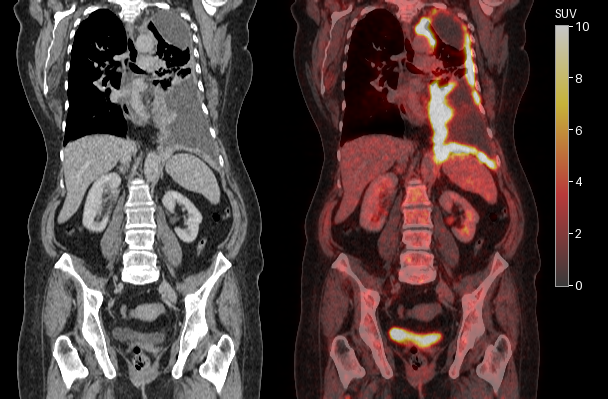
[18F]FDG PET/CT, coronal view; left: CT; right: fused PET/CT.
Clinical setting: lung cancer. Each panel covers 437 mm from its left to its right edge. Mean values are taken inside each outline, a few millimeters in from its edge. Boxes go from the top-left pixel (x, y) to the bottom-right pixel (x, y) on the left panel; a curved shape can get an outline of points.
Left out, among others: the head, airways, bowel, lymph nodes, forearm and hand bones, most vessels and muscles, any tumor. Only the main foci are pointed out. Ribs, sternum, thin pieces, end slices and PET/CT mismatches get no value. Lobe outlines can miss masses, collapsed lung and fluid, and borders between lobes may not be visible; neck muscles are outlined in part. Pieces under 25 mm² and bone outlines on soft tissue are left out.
The plane lies in the back part of the trunk.
Right adrenal gland: (117, 165) to (125, 173). The urinary bladder is at (112, 328) to (163, 342), peak above SUV 10, the top of the scale. Left kidney, (162, 191) to (201, 243), SUVmean 2.9, above the liver. Right kidney, (82, 172) to (120, 231), SUVmean 2.5, above the liver. Liver (57, 135) to (123, 222) and (132, 144) to (135, 153): SUVmean 2.1. The right lower lobe is at (63, 75) to (125, 145) and (110, 75) to (120, 87), SUVmean 0.6, well below the liver. Right middle lobe at (79, 81) to (88, 81). Left upper lobe (157, 34) to (185, 78) and (163, 79) to (167, 83) and (168, 77) to (171, 81): SUVmean 1.4, below the liver. Right upper lobe, (68, 9) to (125, 83), SUVmean 0.6, well below the liver. The spleen is at (165, 154) to (219, 203), SUVmean 3.0 away from the focus, above the liver. Left atrium at (124, 90) to (127, 93). Aorta, (143, 152) to (157, 181) and (130, 90) to (147, 121) and (136, 34) to (153, 51), SUVmean 1.9, similar to the liver. Left iliac vein: (161, 281) to (176, 302). Inferior vena cava: (119, 140) to (131, 166). Pulmonary artery (138, 56) to (153, 68): SUVmean 1.8, similar to the liver. The left gluteus medius is at (216, 270) to (240, 331), SUVmean 1.2. The right gluteus medius is at (43, 270) to (71, 342), SUVmean 1.1. Left gluteus minimus (205, 287) to (217, 331): SUVmean 1.1. The right gluteus minimus is at (69, 287) to (83, 332). The left psoas is at (155, 206) to (179, 265), SUVmean 1.2. The left iliacus is at (180, 266) to (212, 293), SUVmean 1.0. The right psoas is at (102, 197) to (123, 261), SUVmean 1.2. Right iliopsoas, (77, 264) to (103, 287), SUVmean 1.4. Left ilium, acetabulum and ischium outline (219, 251) (230, 262) (230, 265) (218, 275) (218, 278) (207, 292) (204, 300) (206, 332) (190, 350) (182, 367) (181, 376) (174, 377) (172, 376) (172, 369) (179, 357) (180, 337) (186, 319) (184, 300) (187, 294) (200, 287) (210, 276) (215, 267): SUVmean 2.2. The right ilium, acetabulum and ischium are at outline (62, 253) (67, 253) (75, 271) (87, 286) (99, 290) (101, 294) (101, 302) (96, 314) (101, 334) (103, 335) (104, 346) (106, 347) (106, 355) (114, 369) (114, 376) (112, 377) (104, 376) (95, 357) (93, 347) (88, 344) (82, 332) (84, 296) (80, 283) (68, 272) (55, 267), SUVmean 2.3. The sacrum is at (121, 270) to (158, 284), SUVmean 2.5. Left femur, (199, 335) to (234, 392) and (199, 333) to (204, 340), SUVmean 1.3. Right femur (53, 335) to (87, 389): SUVmean 1.2. Left humerus (205, 0) to (226, 6): SUVmean 1.6. Left scapula: (202, 0) to (215, 14). Right scapula outline (71, 6) (73, 6) (72, 12) (58, 21) (54, 28) (53, 40) (45, 66) (47, 91) (44, 93) (44, 67) (49, 45) (53, 38) (54, 13) (57, 9) (64, 11): SUVmean 1.4. Vertebrae (parts of 7 levels), (107, 0) to (141, 14) and (123, 15) to (134, 21) and (133, 178) to (143, 183) and (125, 185) to (152, 205) and (125, 208) to (155, 228) and (125, 230) to (154, 248) and (122, 251) to (155, 269), SUVmean 3.3. Right ribs: (84, 7) to (97, 14) and (74, 19) to (79, 25) and (70, 30) to (74, 38) and (67, 45) to (70, 53) and (65, 62) to (68, 70) and (65, 81) to (67, 89) and (65, 101) to (67, 110) and (63, 122) to (64, 130) and (60, 152) to (62, 160) and (60, 180) to (62, 186). Left ribs at (155, 4) to (168, 8) and (181, 13) to (189, 20) and (191, 22) to (196, 31) and (193, 36) to (196, 42) and (194, 49) to (198, 57) and (196, 66) to (199, 72) and (199, 81) to (203, 91) and (202, 103) to (207, 113) and (210, 127) to (213, 138) and (219, 155) to (222, 166).
On PET there is increased uptake at (184, 225) to (191, 233) and (189, 212) to (193, 220), in or next to the left kidney (brightest of these: peak SUV 5.7 in this picture). Increased uptake in or close to the right kidney lies at (102, 187) to (104, 190); peak SUV 4.3 in this picture.
Increased uptake in the chest, left of the midline, next to the left upper lobe covers (183, 22) to (204, 111) (peak above SUV 10, the top of the scale). Increased uptake in the chest, left of the midline, next to the aorta and the left upper lobe covers (136, 7) to (171, 53) (peak above SUV 10, the top of the scale). Focal uptake over the spleen, at (189, 178) to (195, 184): peak SUV 4.4 in this picture. Focal uptake in the lower neck or upper chest, left of the midline, next to a left rib, at (177, 17) to (181, 20): peak SUV 3.3 in this picture. There is a focus of increased uptake in the chest, left of the midline, next to the left upper lobe (peak SUV 3.1 in this picture), at (170, 73) to (173, 76).
There is also increased uptake at (151, 64) to (219, 169) (peak above SUV 10, the top of the scale).